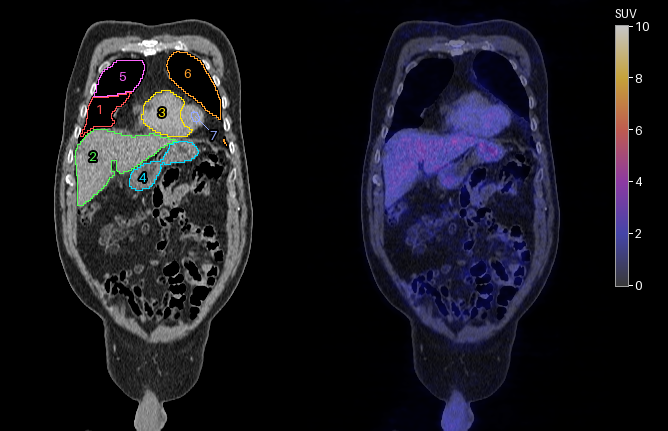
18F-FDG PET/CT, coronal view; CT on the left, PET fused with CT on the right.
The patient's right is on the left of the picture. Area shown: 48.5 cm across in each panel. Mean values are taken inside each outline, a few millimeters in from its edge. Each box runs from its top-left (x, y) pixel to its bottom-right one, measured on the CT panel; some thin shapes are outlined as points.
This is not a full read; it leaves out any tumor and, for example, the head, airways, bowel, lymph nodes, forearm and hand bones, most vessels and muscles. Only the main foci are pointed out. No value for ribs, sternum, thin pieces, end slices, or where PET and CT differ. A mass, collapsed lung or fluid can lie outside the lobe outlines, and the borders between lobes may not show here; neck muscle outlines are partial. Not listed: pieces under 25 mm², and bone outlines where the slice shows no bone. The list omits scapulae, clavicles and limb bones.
The plane lies in the front part of the trunk.
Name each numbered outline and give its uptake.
1: middle lobe of the right lung, mean SUV 0.3, well below the liver
2: liver, mean SUV 2.3
3: right ventricle, mean SUV 1.6, below the liver
4: stomach with its contents, mean SUV 2.0, similar to the liver
5: upper lobe of the right lung, mean SUV 0.2, well below the liver
6: upper lobe of the left lung, mean SUV 0.4, well below the liver
7: left ventricle
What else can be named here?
Heart muscle: (181, 103) to (204, 128); mean SUV 2.2, similar to the liver
Sternum: (140, 39) to (158, 55)
Right ribs: (98, 62) to (108, 70) and (90, 84) to (95, 95) and (80, 107) to (85, 115) and (74, 127) to (79, 136) and (68, 150) to (71, 162) and (65, 176) to (69, 183)
Left ribs: (174, 41) to (189, 50) and (202, 60) to (208, 68) and (213, 77) to (218, 85) and (223, 97) to (225, 108) and (224, 118) to (229, 130) and (230, 142) to (234, 153) and (229, 169) to (234, 179)